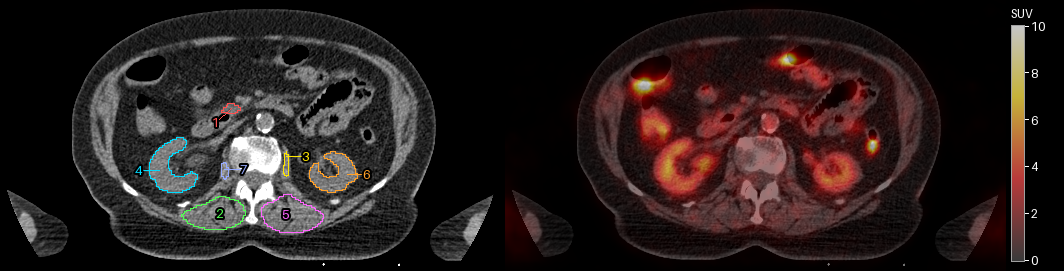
PET/CT with FDG, axial view; left: CT; right: fused PET/CT.
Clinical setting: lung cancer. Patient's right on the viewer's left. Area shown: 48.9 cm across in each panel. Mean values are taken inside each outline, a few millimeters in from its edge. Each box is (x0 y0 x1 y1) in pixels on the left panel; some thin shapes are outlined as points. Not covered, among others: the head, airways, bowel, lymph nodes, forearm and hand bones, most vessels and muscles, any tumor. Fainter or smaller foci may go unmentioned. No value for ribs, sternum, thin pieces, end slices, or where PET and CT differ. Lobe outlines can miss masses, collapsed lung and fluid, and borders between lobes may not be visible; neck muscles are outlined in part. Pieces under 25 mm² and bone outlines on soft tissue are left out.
Abdominal level.
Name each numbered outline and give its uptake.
1: pancreas
2: right deep back muscles, SUVmean about 0.9
3: left psoas
4: right kidney, SUVmean about 4.6
5: left deep back muscles, SUVmean about 1.0
6: left kidney, SUVmean about 3.9
7: right psoas
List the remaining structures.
Aorta: (255 111 274 130); SUVmean about 2.9
Inferior vena cava: (226 120 240 132)
Vertebrae (parts of two levels): (235 136 278 173) and (235 180 245 195) and (263 180 274 199) and (241 187 251 198) and (256 188 266 201) and (246 202 255 223); SUVmean about 1.3
Right ribs: (122 180 137 195) and (178 202 188 206)
Left ribs: (372 177 388 190) and (332 199 339 203)
On PET there is increased uptake at (317 176 328 184) and (333 167 342 180), in or next to the left kidney (brightest of these: peak SUV 5.6 in this picture). Increased uptake in or close to the right kidney lies at (156 143 179 180) and (194 158 204 171); brightest of these: peak SUV 6.5 in this picture.
Further areas of uptake in the abdomen or pelvis: (127 77 160 94), (273 53 292 66), (141 120 162 138) and (362 139 372 153); highest among them: peak over SUV 10, where the scale ends.